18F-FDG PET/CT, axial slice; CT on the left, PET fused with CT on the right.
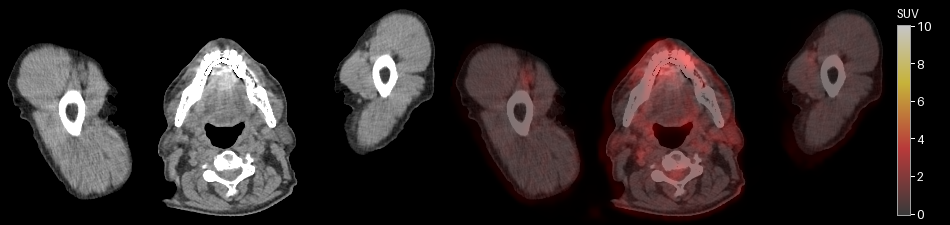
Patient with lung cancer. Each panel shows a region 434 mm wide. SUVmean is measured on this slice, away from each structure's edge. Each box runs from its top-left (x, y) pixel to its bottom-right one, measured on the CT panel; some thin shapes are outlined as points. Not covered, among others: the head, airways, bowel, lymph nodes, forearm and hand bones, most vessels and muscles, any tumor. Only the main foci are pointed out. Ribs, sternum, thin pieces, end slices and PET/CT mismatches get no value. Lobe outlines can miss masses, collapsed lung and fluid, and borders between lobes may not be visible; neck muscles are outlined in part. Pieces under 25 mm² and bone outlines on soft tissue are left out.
Level of the middle cervical spine.
Left humerus, (373, 54) to (396, 96), SUVmean 0.4. The right humerus is at (59, 89) to (84, 134), SUVmean 0.5. The cervical vertebra is at outline (224, 151) (232, 151) (243, 164) (248, 162) (246, 156) (249, 155) (254, 168) (253, 173) (241, 179) (230, 194) (225, 184) (205, 179) (211, 171) (231, 182) (242, 173) (241, 166) (216, 167) (215, 161), SUVmean 1.2.